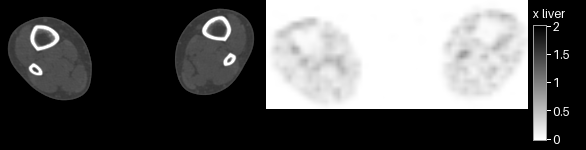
[18F]FDG PET/CT, axial slice (bone window); CT on the left, PET in inverted gray scale on the right.
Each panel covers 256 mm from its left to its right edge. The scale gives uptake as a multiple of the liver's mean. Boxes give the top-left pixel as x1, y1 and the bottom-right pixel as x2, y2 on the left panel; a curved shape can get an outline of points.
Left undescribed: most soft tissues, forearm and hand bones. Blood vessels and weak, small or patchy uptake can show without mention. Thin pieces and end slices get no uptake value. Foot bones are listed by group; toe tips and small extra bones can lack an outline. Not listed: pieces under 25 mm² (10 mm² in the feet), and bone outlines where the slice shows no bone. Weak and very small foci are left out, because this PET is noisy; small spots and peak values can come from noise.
The slice passes through the lower legs.
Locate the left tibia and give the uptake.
At x1=202 y1=15 x2=231 y2=41; mean uptake 0.1 times the liver's.
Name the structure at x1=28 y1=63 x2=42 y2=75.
Right fibula.
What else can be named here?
Left fibula: x1=223 y1=52 x2=236 y2=66
Right tibia: x1=29 y1=24 x2=59 y2=51; mean uptake 0.1 times the liver's